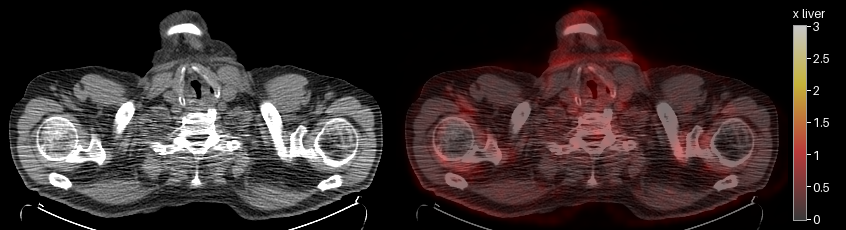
18F-FDG PET/CT, transverse slice; CT on the left, PET fused with CT on the right.
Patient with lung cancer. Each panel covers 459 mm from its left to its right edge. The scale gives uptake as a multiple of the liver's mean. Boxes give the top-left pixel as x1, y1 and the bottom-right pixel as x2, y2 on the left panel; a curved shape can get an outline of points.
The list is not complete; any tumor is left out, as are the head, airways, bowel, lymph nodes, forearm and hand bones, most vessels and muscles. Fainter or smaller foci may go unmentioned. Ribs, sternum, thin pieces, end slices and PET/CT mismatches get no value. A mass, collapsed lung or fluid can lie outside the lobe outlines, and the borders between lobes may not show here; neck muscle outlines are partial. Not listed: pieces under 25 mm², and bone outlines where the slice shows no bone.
Level of the thoracic inlet.
| Structure | Location | Uptake |
|---|---|---|
| left deep back muscles | x1=205 y1=151 x2=228 y2=179 | mean uptake 0.2 times the liver's |
| right deep back muscles | x1=165 y1=152 x2=191 y2=178 | mean uptake 0.2 times the liver's |
| left clavicle | outline 266,103 278,114 280,133 291,161 279,155 263,115 262,109 | mean uptake 0.1 times the liver's |
| right clavicle | x1=115 y1=102 x2=133 y2=132 | - |
| left humerus | x1=313 y1=118 x2=357 y2=166 | mean uptake 0.1 times the liver's |
| right humerus | x1=36 y1=117 x2=78 y2=161 | mean uptake 0.2 times the liver's |
| left scapula | x1=288 y1=128 x2=321 y2=162 and x1=319 y1=175 x2=341 y2=189 | mean uptake 0.3 times the liver's |
| right scapula | x1=65 y1=136 x2=106 y2=164 and x1=49 y1=173 x2=70 y2=188 | mean uptake 0.3 times the liver's |
| vertebrae (parts of three levels) | x1=189 y1=109 x2=215 y2=119 and outline 214,116 214,130 229,136 220,137 206,149 201,159 197,159 197,154 211,140 207,133 180,135 182,120 205,120 and x1=160 y1=137 x2=210 y2=154 and x1=216 y1=141 x2=234 y2=150 and x1=192 y1=175 x2=199 y2=185 | mean uptake 0.5 times the liver's |
| right rib | x1=153 y1=142 x2=162 y2=153 | - |
| left rib | x1=231 y1=141 x2=239 y2=148 | - |